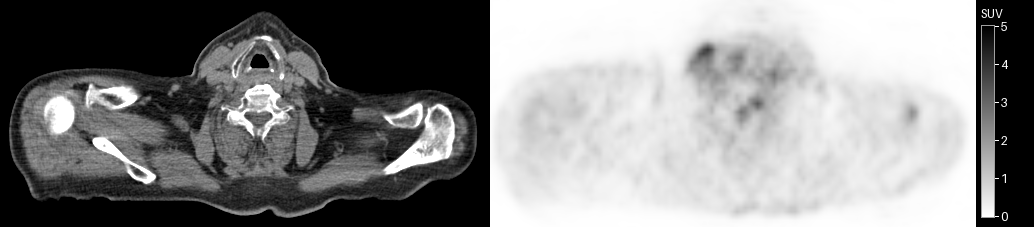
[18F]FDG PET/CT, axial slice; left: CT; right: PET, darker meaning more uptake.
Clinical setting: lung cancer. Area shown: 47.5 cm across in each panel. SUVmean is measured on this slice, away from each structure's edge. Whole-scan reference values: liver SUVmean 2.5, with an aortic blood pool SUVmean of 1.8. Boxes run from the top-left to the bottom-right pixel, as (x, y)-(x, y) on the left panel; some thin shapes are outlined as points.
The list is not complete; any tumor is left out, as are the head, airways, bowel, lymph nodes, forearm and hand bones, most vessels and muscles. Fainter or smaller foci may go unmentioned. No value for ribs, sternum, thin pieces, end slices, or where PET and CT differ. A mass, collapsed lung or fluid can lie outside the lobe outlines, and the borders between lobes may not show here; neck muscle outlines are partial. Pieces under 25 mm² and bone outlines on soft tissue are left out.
Middle of the neck.
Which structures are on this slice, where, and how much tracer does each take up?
Outlined structures:
Left paraspinal muscles (part): (265, 126)-(290, 166); mean SUV 0.8
Right paraspinal muscles (part): (217, 126)-(245, 165); mean SUV 0.9
Left clavicle: (385, 104)-(422, 125); mean SUV 1.1
Right clavicle: (86, 87)-(137, 109); mean SUV 0.6
Right humerus: (42, 93)-(77, 134); mean SUV 0.9
Left scapula: (384, 105)-(453, 173); mean SUV 0.5
Right scapula: outline (96, 137) (109, 140) (127, 158) (155, 177) (146, 183) (134, 177) (122, 160) (94, 145) (92, 141); mean SUV 0.7
Cervical vertebrae (parts of two levels): (246, 85)-(272, 95) and outline (273, 91) (278, 94) (275, 99) (278, 108) (292, 108) (286, 112) (289, 118) (282, 124) (272, 125) (263, 139) (258, 129) (272, 119) (271, 111) (243, 112) (243, 118) (254, 128) (252, 134) (245, 125) (230, 122) (227, 119) (229, 111) (221, 108) (237, 108) (241, 97) (246, 94) (252, 99) (265, 99); mean SUV 1.8
There is a focus of increased uptake in the middle of the neck, far right of the midline (SUV up to 3.8 here), at (212, 48)-(220, 54).